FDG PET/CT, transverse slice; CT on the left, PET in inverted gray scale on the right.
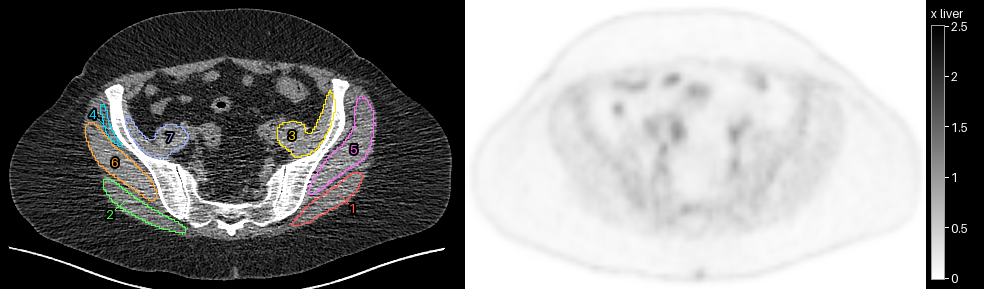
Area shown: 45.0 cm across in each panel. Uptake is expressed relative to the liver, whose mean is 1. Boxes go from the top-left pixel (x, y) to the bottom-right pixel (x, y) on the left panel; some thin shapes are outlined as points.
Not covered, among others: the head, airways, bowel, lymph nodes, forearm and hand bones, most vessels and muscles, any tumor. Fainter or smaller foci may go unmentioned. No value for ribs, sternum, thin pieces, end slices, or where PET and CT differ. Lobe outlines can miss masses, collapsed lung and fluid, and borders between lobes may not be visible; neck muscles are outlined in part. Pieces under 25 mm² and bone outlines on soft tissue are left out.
The slice passes through the pelvis.
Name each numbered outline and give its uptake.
1: left gluteus maximus, mean uptake 0.3 times the liver's
2: right gluteus maximus, mean uptake 0.2 times the liver's
3: left iliopsoas, mean uptake 0.3 times the liver's
4: right gluteus minimus
5: left gluteus medius, mean uptake 0.3 times the liver's
6: right gluteus medius, mean uptake 0.3 times the liver's
7: right iliopsoas, mean uptake 0.3 times the liver's
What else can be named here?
Left iliac artery: (277, 118) to (284, 123)
Right iliac artery: (180, 121) to (188, 128)
Left iliac vein: (266, 126) to (276, 140)
Right iliac vein: (186, 127) to (196, 138)
Left deep back muscles: (245, 227) to (258, 234)
Right deep back muscles: (200, 224) to (224, 235)
Left ilium: outline (332, 79) (348, 82) (342, 98) (344, 128) (311, 172) (296, 211) (279, 220) (277, 207) (285, 167) (315, 152) (331, 128) (336, 112); mean uptake 0.5 times the liver's
Right ilium: outline (117, 84) (122, 87) (121, 109) (125, 128) (137, 148) (152, 158) (171, 162) (178, 169) (176, 172) (185, 198) (182, 218) (174, 217) (163, 206) (148, 167) (118, 140) (112, 129) (105, 90); mean uptake 0.5 times the liver's
Sacrum: (179, 169) to (284, 235); mean uptake 0.4 times the liver's